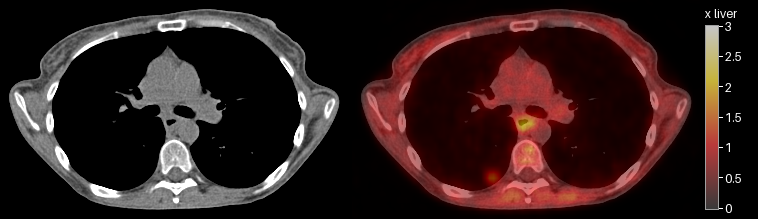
FDG PET/CT, axial view; CT on the left, PET fused with CT on the right.
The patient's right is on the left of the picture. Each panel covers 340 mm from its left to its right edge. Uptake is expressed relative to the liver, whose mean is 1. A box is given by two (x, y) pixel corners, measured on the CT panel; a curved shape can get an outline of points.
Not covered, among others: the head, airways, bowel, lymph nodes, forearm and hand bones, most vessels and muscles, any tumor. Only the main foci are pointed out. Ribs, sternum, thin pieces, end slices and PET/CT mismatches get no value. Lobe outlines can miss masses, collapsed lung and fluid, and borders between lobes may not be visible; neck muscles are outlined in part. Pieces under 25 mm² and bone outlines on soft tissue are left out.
Chest.
Lower lobe of the left lung, (191, 121)-(293, 187), about 0.3 x liver. Lower lobe of the right lung, (85, 117)-(164, 188), about 0.3 x liver. The upper lobe of the left lung is at (168, 28)-(299, 134), about 0.2 x liver. Upper lobe of the right lung (53, 32)-(170, 176): about 0.3 x liver. The aorta is at (148, 58)-(173, 87) and (177, 120)-(199, 142), about 0.8 x liver. The pulmonary artery is at outline (182, 63) (195, 69) (198, 95) (218, 112) (220, 118) (217, 121) (199, 115) (182, 100) (166, 104) (145, 103) (147, 98) (166, 89) (175, 80), about 0.9 x liver. Left paraspinal muscles (182, 189)-(218, 205): about 1.1 x liver away from the focus. Right paraspinal muscles at (139, 189)-(172, 205). Left scapula: (324, 100)-(333, 116). The right scapula is at (15, 93)-(37, 128). Sternum: (158, 20)-(185, 31). The vertebrae (parts of two levels) are at (160, 140)-(190, 173) and (147, 180)-(196, 193) and (173, 197)-(178, 202), about 1.2 x liver. Right ribs: (73, 37)-(109, 57) and (48, 83)-(58, 100) and (46, 114)-(53, 131) and (56, 148)-(69, 170) and (91, 185)-(119, 196). Left ribs at (223, 21)-(244, 31) and (280, 58)-(293, 76) and (297, 92)-(306, 110) and (294, 126)-(303, 145) and (256, 163)-(287, 191).
A focus of increased uptake lies in the chest, near the midline, next to the lower lobe of the right lung and the aorta, at (164, 115)-(179, 131); up to 2.1 x liver. There is a focus of increased uptake in the right lung field, in or next to the lower lobe of the right lung (up to 1.5 x liver), at (137, 175)-(143, 180). There is a focus of increased uptake in the right paraspinal muscles (up to 1.4 x liver), at (154, 194)-(164, 199). A focus of increased uptake lies at the edge of the left paraspinal muscles, at (212, 194)-(221, 199); up to 1.4 x liver.